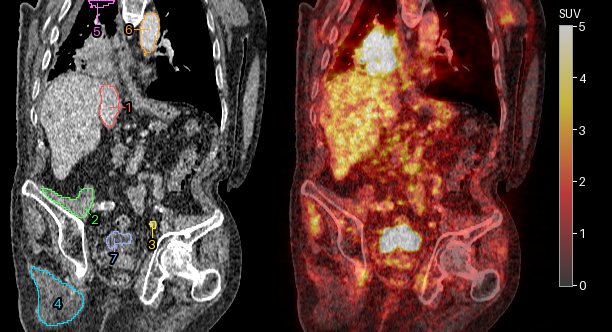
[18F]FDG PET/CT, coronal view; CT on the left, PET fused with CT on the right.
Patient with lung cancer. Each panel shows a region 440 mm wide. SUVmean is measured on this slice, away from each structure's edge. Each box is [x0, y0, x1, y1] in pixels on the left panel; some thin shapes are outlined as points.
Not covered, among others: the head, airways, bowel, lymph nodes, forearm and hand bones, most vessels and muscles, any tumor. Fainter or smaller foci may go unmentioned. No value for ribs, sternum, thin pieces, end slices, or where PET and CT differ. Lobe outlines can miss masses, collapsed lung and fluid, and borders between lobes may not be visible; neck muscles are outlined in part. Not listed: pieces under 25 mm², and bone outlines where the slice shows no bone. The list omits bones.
The plane lies in the middle of the trunk.
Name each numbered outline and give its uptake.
1: IVC, mean SUV 2.7, similar to the liver
2: right iliopsoas muscle, mean SUV 1.7
3: left iliac or femoral vein
4: right gluteus maximus, mean SUV 0.9
5: upper lobe of the right lung
6: aorta, mean SUV 2.0, below the liver
7: bladder, peak above the display maximum of SUV 5
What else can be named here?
Liver: [40, 73, 102, 179] and [119, 101, 121, 110]; mean SUV 3.1
Lower lobe of the left lung: [147, 0, 220, 123]; mean SUV 0.4, well below the liver
Lower lobe of the right lung: outline 85,0 90,4 90,8 103,8 113,4 115,0 116,14 111,21 114,25 109,27 107,23 100,22 98,18 100,13 96,12 91,22 85,24 86,33 77,44 69,40 67,42 66,39 70,35 73,26 78,23 75,22 78,13 80,15 83,4 84,6 86,5 and [57, 49, 72, 70]; mean SUV 0.7, well below the liver
Upper lobe of the left lung: outline 195,0 198,0 201,6 204,23 206,25 204,27 202,25 202,31 195,33 187,40 191,33 191,28 198,23 199,11
Pancreas: [111, 143, 122, 166] and [150, 120, 166, 132]; mean SUV 2.6, below the liver
Stomach with its contents: [137, 99, 178, 119]; mean SUV 2.2, below the liver
Left iliac or femoral artery: [155, 204, 165, 211]
Right iliac or femoral artery: [97, 201, 113, 207]
Right iliac or femoral vein: [91, 203, 97, 211]
Portal or splenic vein: [140, 129, 147, 136]
Pulmonary artery: [165, 41, 169, 46]
Left gluteus maximus: [144, 306, 198, 331]; mean SUV 0.6
Left gluteus medius: [211, 234, 225, 262]; mean SUV 1.6
Right gluteus medius: [23, 199, 44, 248]; mean SUV 2.2
Left gluteus minimus: [198, 229, 221, 263]; mean SUV 1.1
Right gluteus minimus: outline 34,203 42,204 56,221 57,239 56,247 54,248 49,247 46,219; mean SUV 1.2
Left iliopsoas muscle: [160, 212, 211, 232]; mean SUV 1.3
On PET there is increased uptake at [101, 225, 140, 250], in or next to the bladder (peak above the display maximum of SUV 5).
An area of increased uptake lies in the chest, right of the midline, covering [78, 30, 118, 74]; peak above the display maximum of SUV 5.